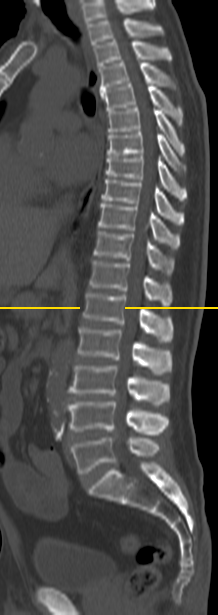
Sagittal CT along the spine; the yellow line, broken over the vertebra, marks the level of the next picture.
The line crosses the L1 vertebral body.
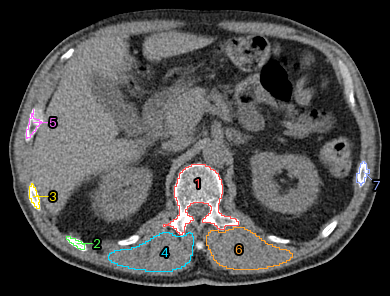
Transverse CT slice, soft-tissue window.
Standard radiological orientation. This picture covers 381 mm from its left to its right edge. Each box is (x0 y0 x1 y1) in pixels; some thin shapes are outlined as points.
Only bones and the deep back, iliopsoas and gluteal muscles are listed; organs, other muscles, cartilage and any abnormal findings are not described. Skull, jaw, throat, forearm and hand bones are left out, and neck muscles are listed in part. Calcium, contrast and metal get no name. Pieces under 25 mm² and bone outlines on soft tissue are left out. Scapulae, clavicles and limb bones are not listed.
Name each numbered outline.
1: L1
2: right rib 11
3: right rib 10
4: right paraspinal muscles
5: right rib 9
6: left paraspinal muscles
7: left rib 10
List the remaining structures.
Left rib 11: (323 221 336 235)
Left rib 12: (270 236 289 242)
Right rib 12: (119 236 137 245)
Left psoas muscle: (228 199 232 206)
Right psoas muscle: (166 201 173 211)